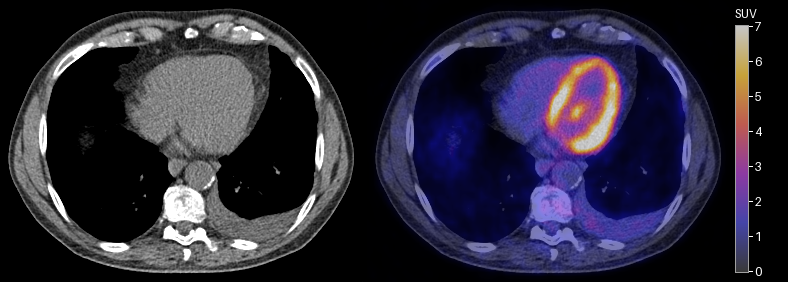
FDG PET/CT, axial slice; CT on the left, PET fused with CT on the right.
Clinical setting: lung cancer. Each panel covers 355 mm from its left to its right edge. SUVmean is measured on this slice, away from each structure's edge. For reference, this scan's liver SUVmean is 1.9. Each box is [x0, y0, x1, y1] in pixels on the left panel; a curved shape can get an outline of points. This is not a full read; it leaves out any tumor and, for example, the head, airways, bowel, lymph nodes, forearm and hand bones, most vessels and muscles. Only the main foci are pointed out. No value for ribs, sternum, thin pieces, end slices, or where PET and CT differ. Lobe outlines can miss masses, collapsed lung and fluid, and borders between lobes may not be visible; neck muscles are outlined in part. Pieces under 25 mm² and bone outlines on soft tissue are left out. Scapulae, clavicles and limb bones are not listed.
Lower chest and upper abdomen.
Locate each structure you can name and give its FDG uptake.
Anatomy and uptake:
- Liver: [67, 121, 107, 161]
- Left lower lobe: [216, 121, 315, 215]; SUVmean 0.6, well below the liver
- Right lower lobe: [46, 129, 170, 240]; SUVmean 0.6, well below the liver
- Right middle lobe: [46, 46, 132, 132]; SUVmean 0.3, well below the liver
- Left upper lobe: [254, 46, 319, 132]; SUVmean 0.5, well below the liver
- Myocardium: outline 225,58 236,59 252,71 256,87 255,107 244,134 235,143 224,149 211,149 206,144 224,136 239,120 248,92 243,71 233,66 220,70 208,85 204,97 185,119 185,126 180,121 180,111 200,79; SUVmean 6.6, well above the liver
- Left atrium: [174, 127, 205, 149]
- Right atrium: [128, 91, 178, 141]; SUVmean 1.4, below the liver
- Left ventricle: [186, 67, 247, 143]; SUVmean 3.3, above the liver
- Right ventricle: [146, 55, 224, 114]; SUVmean 1.9, similar to the liver
- Aorta: [187, 162, 215, 190]; SUVmean 1.3, below the liver
- Left deep back muscles: [191, 245, 232, 265]; SUVmean 0.8
- Right deep back muscles: [137, 245, 182, 265]; SUVmean 0.8
- Vertebrae (parts of three levels): [165, 190, 204, 223] and [166, 227, 173, 231] and [163, 232, 216, 251] and [183, 248, 188, 258]
- Right ribs: outline 82,47 88,47 84,54 66,66 61,74 54,77 54,71 60,62 69,53 73,53 77,48 and [40, 116, 45, 155] and [49, 185, 68, 221] and [100, 243, 128, 251]
- Left ribs: outline 297,58 301,59 315,76 319,97 314,94 310,82 297,64 and [316, 135, 322, 169] and [288, 195, 313, 232] and [231, 239, 256, 249]